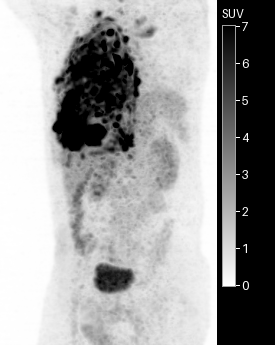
FDG PET maximum intensity projection (MIP), seen from 45° left of the front (left anterior oblique), shoulders to thighs, in inverted gray scale.
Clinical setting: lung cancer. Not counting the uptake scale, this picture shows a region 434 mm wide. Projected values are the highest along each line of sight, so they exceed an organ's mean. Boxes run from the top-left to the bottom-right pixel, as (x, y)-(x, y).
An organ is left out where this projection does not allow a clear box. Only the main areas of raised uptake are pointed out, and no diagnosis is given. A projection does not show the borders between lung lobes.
Spleen, (148, 101)-(190, 147), projected value about SUV 1.8. Left kidney, (143, 133)-(182, 197), peak SUV 3.9 in this picture. Right kidney, (81, 148)-(122, 204), peak SUV 5.0 in this picture. Urinary bladder, (90, 262)-(135, 296), peak above SUV 7, the top of the scale.
An area of increased uptake lies at the levels from the chest down to the abdomen, covering (51, 16)-(142, 155); peak above SUV 7, the top of the scale. There is a focus of increased uptake in the left lung field, in or next to the left upper lobe (peak SUV 5.1 in this picture), at (138, 26)-(155, 38).
Further areas of uptake project over the abdomen or pelvis at (72, 182)-(84, 202), (65, 152)-(72, 167) and (79, 151)-(86, 160); highest among them: peak SUV 6.0 in this picture.